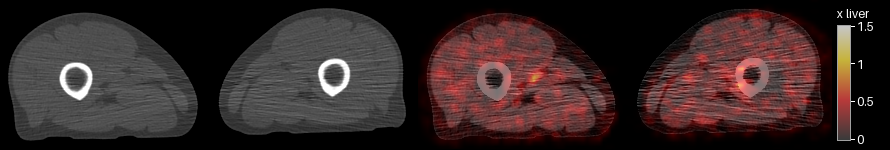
18F-FDG PET/CT, axial view (bone window); left: CT; right: fused PET/CT.
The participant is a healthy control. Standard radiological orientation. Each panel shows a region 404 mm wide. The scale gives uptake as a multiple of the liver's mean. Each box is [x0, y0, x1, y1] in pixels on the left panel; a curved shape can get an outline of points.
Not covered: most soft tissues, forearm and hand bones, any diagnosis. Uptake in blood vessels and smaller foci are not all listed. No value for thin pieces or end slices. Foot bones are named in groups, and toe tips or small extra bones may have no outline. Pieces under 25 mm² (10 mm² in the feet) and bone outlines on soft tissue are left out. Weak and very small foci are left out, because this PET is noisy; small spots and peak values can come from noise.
The slice passes through the thighs.
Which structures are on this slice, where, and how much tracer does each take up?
Left femur, [317, 57, 350, 97], mean uptake 0.3 times the liver's. Right femur, [59, 61, 92, 100], mean uptake 0.1 times the liver's.